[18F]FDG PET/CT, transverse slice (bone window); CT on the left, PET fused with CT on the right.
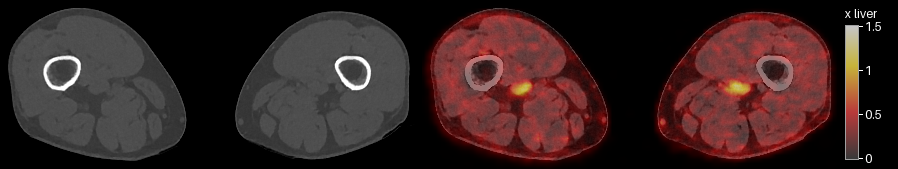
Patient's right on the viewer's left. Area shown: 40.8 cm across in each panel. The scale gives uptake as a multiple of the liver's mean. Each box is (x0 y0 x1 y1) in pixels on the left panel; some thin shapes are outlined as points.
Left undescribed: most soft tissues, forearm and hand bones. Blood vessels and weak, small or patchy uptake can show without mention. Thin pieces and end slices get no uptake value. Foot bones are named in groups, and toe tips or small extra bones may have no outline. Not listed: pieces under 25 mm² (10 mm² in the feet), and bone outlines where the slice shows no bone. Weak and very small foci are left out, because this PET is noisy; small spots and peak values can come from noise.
Thigh level.
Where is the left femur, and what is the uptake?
At (334 54 372 89); mean uptake 0.1 times the liver's.
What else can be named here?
Right femur: (42 54 81 89); mean uptake 0.1 times the liver's